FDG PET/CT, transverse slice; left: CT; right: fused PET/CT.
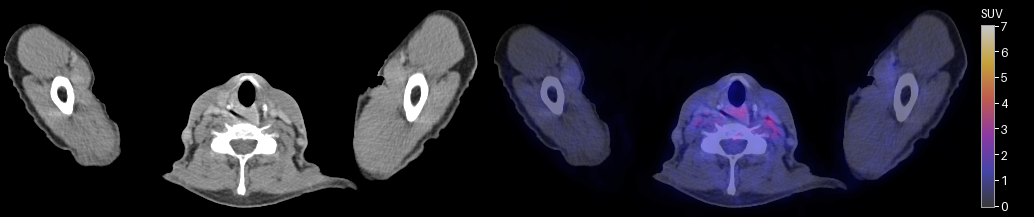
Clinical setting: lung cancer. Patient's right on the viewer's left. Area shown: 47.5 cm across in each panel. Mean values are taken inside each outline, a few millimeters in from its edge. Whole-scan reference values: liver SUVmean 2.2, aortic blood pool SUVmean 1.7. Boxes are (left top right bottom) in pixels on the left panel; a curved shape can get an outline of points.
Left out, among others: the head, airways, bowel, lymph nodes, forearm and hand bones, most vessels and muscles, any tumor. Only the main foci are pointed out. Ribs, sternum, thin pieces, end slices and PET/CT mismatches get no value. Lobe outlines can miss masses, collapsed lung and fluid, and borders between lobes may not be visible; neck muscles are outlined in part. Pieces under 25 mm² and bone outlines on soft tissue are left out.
Lower neck.
Right thyroid lobe: (219 100 225 106). The left deep back muscles (part) are at (251 169 268 184). Right deep back muscles (part), (211 165 231 181), SUVmean 1.0. Left humerus, (404 72 427 121), SUVmean 0.5. Right humerus, (51 76 74 114), SUVmean 0.6. Cervical vertebrae (parts of two levels) (212 123 274 155) and (268 139 276 147) and (237 154 251 193): SUVmean 1.5.